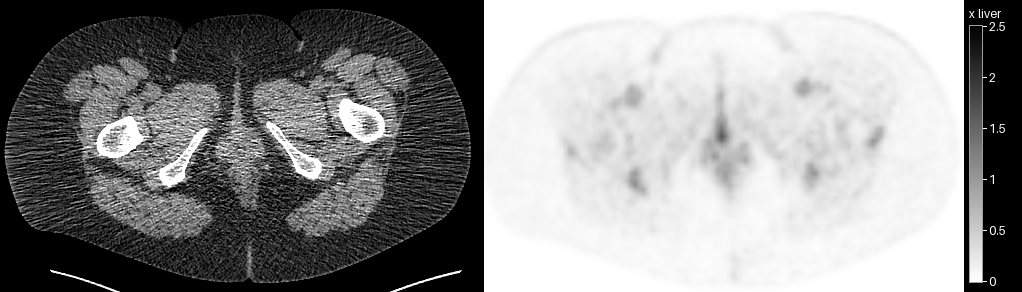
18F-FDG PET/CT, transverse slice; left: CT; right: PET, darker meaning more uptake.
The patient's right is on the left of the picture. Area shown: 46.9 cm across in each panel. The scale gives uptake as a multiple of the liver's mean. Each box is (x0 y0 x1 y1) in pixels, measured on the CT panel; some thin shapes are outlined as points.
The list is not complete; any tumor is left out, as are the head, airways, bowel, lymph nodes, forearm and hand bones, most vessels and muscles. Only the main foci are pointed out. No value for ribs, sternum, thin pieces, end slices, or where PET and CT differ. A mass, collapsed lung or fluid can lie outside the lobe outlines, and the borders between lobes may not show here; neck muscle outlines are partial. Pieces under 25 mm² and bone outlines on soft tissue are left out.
The slice passes through the pelvis.
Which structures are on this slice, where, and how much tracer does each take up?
Structures:
Left gluteus maximus: (292 154 387 235); mean uptake 0.2 times the liver's
Right gluteus maximus: (87 170 208 235); mean uptake 0.2 times the liver's
Left iliopsoas: (328 88 345 109); mean uptake 0.3 times the liver's
Right iliopsoas: (132 108 142 121)
Left inferior pubic (ischiopubic) ramus and ischium: outline 267,122 274,124 298,151 320,162 316,177 306,177 295,169 289,155 269,131; mean uptake 0.4 times the liver's
Right inferior pubic (ischiopubic) ramus and ischium: outline 204,128 206,131 188,160 183,178 172,185 163,183 160,170 177,159; mean uptake 0.3 times the liver's
Left femur: (339 99 385 142); mean uptake 0.3 times the liver's
Right femur: (96 116 143 158); mean uptake 0.4 times the liver's